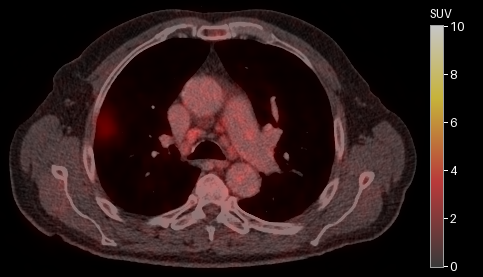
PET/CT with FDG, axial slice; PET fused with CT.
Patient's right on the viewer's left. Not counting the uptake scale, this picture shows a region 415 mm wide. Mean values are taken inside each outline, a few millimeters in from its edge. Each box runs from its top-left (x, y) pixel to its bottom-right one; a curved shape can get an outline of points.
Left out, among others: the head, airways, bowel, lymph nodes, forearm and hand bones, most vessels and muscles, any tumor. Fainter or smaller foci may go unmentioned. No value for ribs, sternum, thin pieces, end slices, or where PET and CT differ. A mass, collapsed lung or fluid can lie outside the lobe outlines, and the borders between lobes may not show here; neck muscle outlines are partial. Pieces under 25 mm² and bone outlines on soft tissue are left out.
Thoracic level.
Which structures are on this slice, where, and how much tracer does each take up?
Structures:
Left lower lobe: (239, 180) to (305, 220); SUVmean 0.5
Right lower lobe: (173, 189) to (191, 206)
Left upper lobe: (215, 41) to (334, 206); SUVmean 0.4
Right upper lobe: (95, 38) to (208, 214); SUVmean 0.5
Aorta: (183, 77) to (222, 114) and (226, 163) to (260, 197); SUVmean 1.8
Pulmonary artery: (224, 97) to (272, 169); SUVmean 1.9
Left deep back muscles: (216, 227) to (254, 248); SUVmean 0.9
Right deep back muscles: (164, 224) to (206, 246); SUVmean 0.7
Left scapula: outline (366, 171) (373, 173) (373, 179) (361, 191) (353, 209) (340, 221) (329, 226) (317, 243) (313, 244) (311, 242) (325, 226) (336, 222) (352, 206) (359, 189) (359, 177)
Right scapula: outline (54, 165) (66, 169) (67, 192) (74, 206) (94, 221) (101, 232) (114, 244) (103, 243) (101, 233) (95, 224) (73, 208) (63, 182) (52, 173) (51, 169)
Sternum: (197, 25) to (230, 39)
Vertebrae (parts of two levels): (196, 173) to (228, 199) and outline (199, 201) (208, 201) (200, 207) (205, 216) (196, 217) (194, 222) (183, 228) (173, 228) (173, 221) (191, 214) and outline (216, 203) (226, 204) (228, 213) (243, 223) (248, 231) (239, 233) (218, 220) (219, 212) (223, 207) and (207, 226) to (214, 239); SUVmean 1.2
Right ribs: outline (153, 38) (155, 43) (139, 51) (118, 72) (95, 111) (99, 92) (113, 70) (136, 47) and (84, 147) to (94, 180) and outline (193, 194) (194, 204) (168, 225) (150, 223) (153, 218) (184, 205) and (96, 198) to (121, 220)
Left ribs: (278, 40) to (314, 69) and (333, 118) to (343, 157) and (318, 180) to (337, 209) and outline (231, 197) (252, 216) (271, 223) (294, 224) (300, 228) (294, 233) (272, 233) (250, 226) (230, 209)